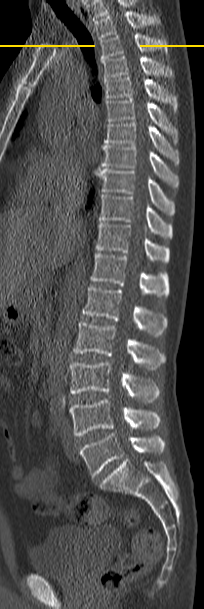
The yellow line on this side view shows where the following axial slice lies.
Level: T3.
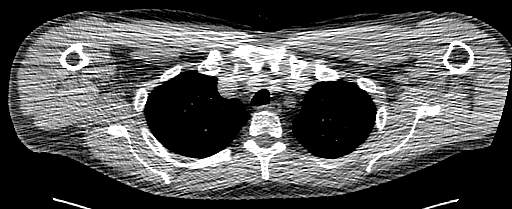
Transverse CT slice, soft-tissue window.
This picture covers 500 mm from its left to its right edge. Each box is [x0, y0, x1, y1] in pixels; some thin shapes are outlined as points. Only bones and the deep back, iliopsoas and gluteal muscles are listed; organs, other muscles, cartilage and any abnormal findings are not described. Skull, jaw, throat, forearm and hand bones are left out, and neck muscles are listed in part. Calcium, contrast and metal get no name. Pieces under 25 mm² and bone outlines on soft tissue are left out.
| Structure | Location |
|---|---|
| T3 vertebra | [249, 111, 280, 137] and outline 246,142 251,144 253,142 264,150 275,144 283,144 285,147 268,159 267,178 263,178 261,174 263,172 260,159 254,152 244,147 |
| left 1st rib | [315, 65, 337, 80] |
| left 2nd rib | [357, 78, 374, 90] |
| left 3rd rib | [377, 107, 385, 129] |
| left 4th rib | [316, 161, 331, 167] |
| right 1st rib | [198, 50, 219, 74] |
| right 2nd rib | [160, 65, 180, 80] |
| right 3rd rib | [135, 90, 146, 109] |
| right 4th rib | outline 226,149 230,150 227,160 201,167 178,164 187,164 186,159 191,159 194,164 198,160 and outline 143,128 156,139 163,152 168,153 166,155 176,161 172,163 166,160 165,157 158,155 144,140 |
| sternum | [238, 45, 288, 71] |
| left clavicle | [287, 54, 309, 78] |
| right clavicle | [232, 61, 239, 74] |
| left humerus | [443, 41, 473, 73] |
| right humerus | [60, 43, 88, 70] |
| left scapula | outline 423,104 436,104 439,109 432,116 420,117 403,145 380,156 367,170 372,159 394,148 405,139 413,126 417,110 |
| right scapula | outline 114,125 121,125 125,128 135,153 151,168 164,172 168,177 168,182 136,157 124,137 109,133 109,127 |
| left deep back muscles | [271, 153, 303, 178] |
| right deep back muscles | [228, 153, 259, 178] |